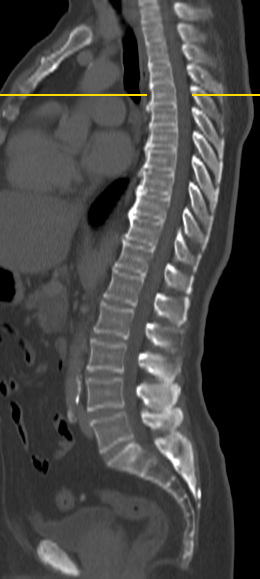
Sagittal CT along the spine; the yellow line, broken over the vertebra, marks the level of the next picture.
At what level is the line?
The line runs through the body of T5.
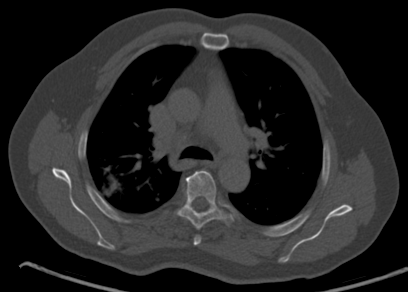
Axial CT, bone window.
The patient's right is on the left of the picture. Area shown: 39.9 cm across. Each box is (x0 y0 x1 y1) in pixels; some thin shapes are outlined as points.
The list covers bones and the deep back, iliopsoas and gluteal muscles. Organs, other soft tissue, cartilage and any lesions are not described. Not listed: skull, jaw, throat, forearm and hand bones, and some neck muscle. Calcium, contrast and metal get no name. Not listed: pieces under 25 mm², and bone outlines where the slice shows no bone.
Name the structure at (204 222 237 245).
Left paraspinal muscles.
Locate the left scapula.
Outline 343,204 349,205 351,209 342,215 330,217 318,235 300,243 285,261 280,261 299,241 315,234 322,226 326,216.
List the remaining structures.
Part of T4: (194 235 200 245)
Left rib 4: (322 141 329 184)
T5: (173 170 233 228)
Right paraspinal muscles: (158 219 190 241)
Left rib 5: outline 307,212 309,212 307,217 292,231 283,235 264,234 265,230 270,227 280,226 and (218 196 237 216)
Right rib 5: outline 87,185 117,215 129,221 119,221 108,217 88,194
Right rib 4: (79 132 86 158)
Sternum: (201 32 228 49)
Right scapula: outline 53,168 62,169 67,173 71,182 73,201 93,222 102,237 113,246 112,248 97,243 96,230 73,206 68,185 53,174